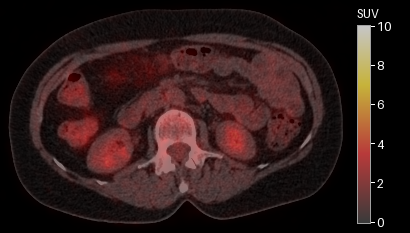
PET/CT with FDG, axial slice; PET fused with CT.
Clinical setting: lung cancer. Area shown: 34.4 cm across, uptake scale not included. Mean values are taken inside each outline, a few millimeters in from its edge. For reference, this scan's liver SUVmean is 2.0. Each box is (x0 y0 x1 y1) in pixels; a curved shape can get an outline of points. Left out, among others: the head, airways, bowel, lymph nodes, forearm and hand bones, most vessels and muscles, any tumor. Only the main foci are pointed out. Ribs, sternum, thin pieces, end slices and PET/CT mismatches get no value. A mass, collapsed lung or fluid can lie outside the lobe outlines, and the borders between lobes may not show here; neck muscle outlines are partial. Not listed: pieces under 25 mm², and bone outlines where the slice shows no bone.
Abdomen.
[{"structure": "left kidney", "location": "(216 120 255 159)", "uptake": "SUVmean 2.5, above the liver"}, {"structure": "right kidney", "location": "(86 127 133 173)", "uptake": "SUVmean 2.3, above the liver"}, {"structure": "pancreas", "location": "(137 94 150 106)"}, {"structure": "aorta", "location": "(165 87 184 103)", "uptake": "SUVmean 1.5, below the liver"}, {"structure": "inferior vena cava", "location": "(146 100 164 114)"}, {"structure": "left deep back muscles", "location": "(191 160 245 199)", "uptake": "SUVmean 0.8"}, {"structure": "right deep back muscles", "location": "(111 172 176 205)", "uptake": "SUVmean 0.8"}, {"structure": "left psoas", "location": "(200 123 207 142)"}, {"structure": "right psoas", "location": "(148 135 153 151)"}, {"structure": "vertebrae (parts of two levels)", "location": "outline 168,111 181,111 192,118 196,146 221,156 205,157 199,165 189,156 191,146 177,140 165,147 170,159 161,173 156,173 152,162 139,167 159,151 156,124 and (186 158 195 167) and (165 161 173 171) and (180 181 185 191)", "uptake": "SUVmean 2.1"}, {"structure": "right ribs", "location": "(54 158 64 168) and (97 180 105 183)"}, {"structure": "left ribs", "location": "(300 134 312 146) and (259 163 267 167)"}]